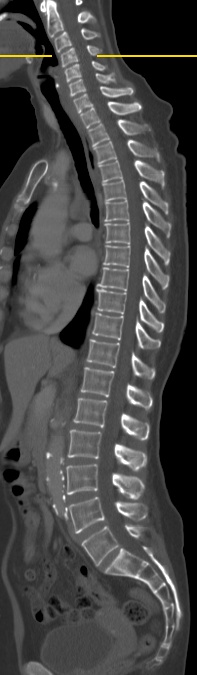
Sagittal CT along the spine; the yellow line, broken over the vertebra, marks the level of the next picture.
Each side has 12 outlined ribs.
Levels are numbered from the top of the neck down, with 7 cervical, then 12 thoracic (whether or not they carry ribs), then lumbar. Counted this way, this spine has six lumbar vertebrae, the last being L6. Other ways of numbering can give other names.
Level: C4.
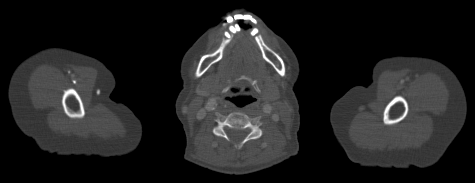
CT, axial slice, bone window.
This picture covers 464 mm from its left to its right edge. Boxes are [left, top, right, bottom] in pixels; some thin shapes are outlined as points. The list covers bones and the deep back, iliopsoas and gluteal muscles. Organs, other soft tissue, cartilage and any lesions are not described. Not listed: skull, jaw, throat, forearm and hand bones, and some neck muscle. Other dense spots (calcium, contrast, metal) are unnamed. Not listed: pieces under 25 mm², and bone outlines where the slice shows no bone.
| Structure | Location |
|---|---|
| C4 vertebra | [213, 112, 262, 148] |
| left humerus | [383, 95, 408, 125] |
| right humerus | [61, 87, 84, 118] |